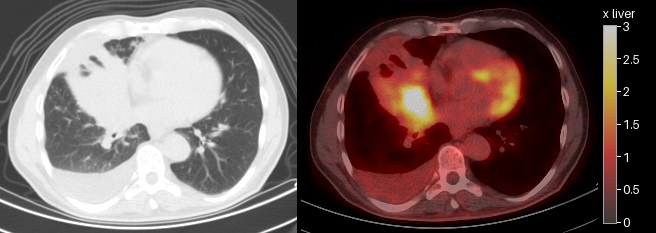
FDG PET/CT, axial view (lung window); left: CT; right: fused PET/CT.
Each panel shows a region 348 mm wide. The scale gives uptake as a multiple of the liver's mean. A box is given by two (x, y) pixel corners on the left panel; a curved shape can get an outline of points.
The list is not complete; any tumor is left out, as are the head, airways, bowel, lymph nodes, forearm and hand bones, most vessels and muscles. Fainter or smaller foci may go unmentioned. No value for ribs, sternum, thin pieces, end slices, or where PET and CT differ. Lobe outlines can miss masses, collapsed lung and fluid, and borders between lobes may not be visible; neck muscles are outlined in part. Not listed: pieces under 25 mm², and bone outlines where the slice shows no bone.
Thoracic level.
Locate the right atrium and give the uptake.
At (125, 59)-(145, 95); about 0.7 x liver.
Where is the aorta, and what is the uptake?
At (163, 133)-(189, 160) and (150, 77)-(163, 95); about 0.8 x liver.
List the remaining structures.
Middle lobe of the right lung: (104, 37)-(143, 64) and (75, 56)-(105, 78) and (57, 73)-(69, 81)
Lower lobe of the right lung: (44, 75)-(149, 173) and (111, 133)-(116, 137); about 0.4 x liver
Right ventricle: (142, 42)-(200, 72); about 0.8 x liver
Sternum: (131, 23)-(161, 34)
Vertebrae (parts of two levels): (125, 146)-(180, 199) and (150, 200)-(156, 207); about 0.9 x liver
Left paraspinal muscles: (157, 192)-(192, 209); about 0.4 x liver
Right ribs: (47, 51)-(64, 79) and (36, 96)-(42, 113) and (36, 123)-(42, 140) and (42, 154)-(51, 176) and outline (134, 172) (135, 180) (130, 183) (116, 202) (105, 209) (88, 211) (79, 208) (71, 201) (94, 206) (105, 203) (121, 193)
Upper lobe of the left lung: (168, 29)-(262, 117); about 0.2 x liver
Right paraspinal muscles: (119, 193)-(148, 210); about 0.4 x liver
Left atrium: (136, 95)-(188, 127); about 0.8 x liver
Left ribs: (249, 48)-(260, 69) and (260, 89)-(267, 108) and (259, 126)-(264, 147) and outline (250, 170) (253, 171) (250, 177) (233, 194) (223, 200) (205, 200) (206, 198) (216, 198) (224, 195) (237, 185)
Heart muscle: (172, 59)-(220, 114); about 1.9 x liver
Lower lobe of the left lung: (171, 114)-(262, 194); about 0.3 x liver
Left ventricle: (167, 70)-(209, 108)
Increased uptake in the chest, right of the midline, next to the lower lobe of the right lung covers (83, 82)-(131, 133) (peak above the display maximum of 3 x liver). Focal uptake in the chest, right of the midline, at (113, 73)-(116, 79): up to 1.5 x liver.